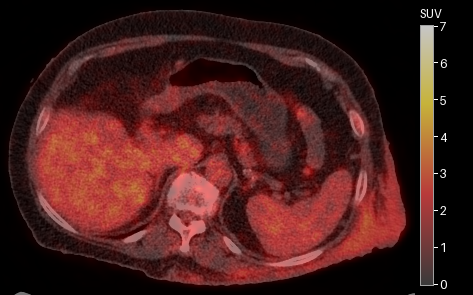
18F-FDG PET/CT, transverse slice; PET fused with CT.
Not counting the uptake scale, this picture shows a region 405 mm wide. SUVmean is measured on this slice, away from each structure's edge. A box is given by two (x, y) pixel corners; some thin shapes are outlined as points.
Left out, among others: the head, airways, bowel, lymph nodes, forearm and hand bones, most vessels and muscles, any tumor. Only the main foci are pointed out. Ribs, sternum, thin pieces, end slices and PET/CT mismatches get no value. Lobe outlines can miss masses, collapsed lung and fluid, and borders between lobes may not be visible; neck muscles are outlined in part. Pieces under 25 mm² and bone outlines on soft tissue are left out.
Abdomen.
On this slice:
- Right adrenal gland: (152, 172)-(161, 195)
- Liver: (36, 109)-(203, 230); SUVmean about 2.6
- Pancreas: outline (215, 109) (240, 123) (246, 132) (244, 139) (251, 148) (255, 165) (248, 165) (242, 158) (241, 140) (237, 136) (213, 133) (199, 125) (199, 117) (212, 114); SUVmean about 1.4
- Spleen: (247, 169)-(352, 255); SUVmean about 2.2
- Stomach: outline (198, 55) (246, 63) (277, 92) (286, 108) (284, 136) (291, 148) (286, 167) (278, 170) (267, 164) (258, 136) (220, 95) (204, 93) (193, 96) (171, 110) (153, 110) (145, 105) (150, 97) (164, 90) (165, 74) (176, 63); SUVmean about 0.8
- Aorta: (205, 156)-(231, 185); SUVmean about 2.2
- Inferior vena cava: (145, 156)-(180, 173); SUVmean about 2.5
- Portal and splenic vein: (141, 131)-(163, 145) and (284, 192)-(289, 198)
- Left deep back muscles: (192, 234)-(241, 270); SUVmean about 1.2
- Right deep back muscles: (130, 226)-(178, 256); SUVmean about 1.1
- Vertebrae (parts of two levels): (170, 177)-(214, 201) and (170, 214)-(180, 222) and (193, 220)-(203, 227) and outline (170, 223) (180, 223) (184, 226) (195, 225) (204, 230) (195, 233) (187, 242) (186, 252) (182, 252) (179, 248) (182, 244) (181, 234)
- Right ribs: (36, 108)-(49, 131) and (38, 192)-(74, 232) and (124, 231)-(144, 241)
- Left ribs: (350, 113)-(363, 135) and (356, 171)-(366, 199) and (224, 237)-(240, 253) and (270, 249)-(321, 265)